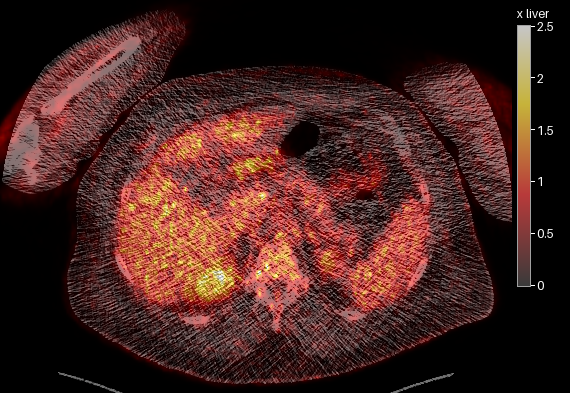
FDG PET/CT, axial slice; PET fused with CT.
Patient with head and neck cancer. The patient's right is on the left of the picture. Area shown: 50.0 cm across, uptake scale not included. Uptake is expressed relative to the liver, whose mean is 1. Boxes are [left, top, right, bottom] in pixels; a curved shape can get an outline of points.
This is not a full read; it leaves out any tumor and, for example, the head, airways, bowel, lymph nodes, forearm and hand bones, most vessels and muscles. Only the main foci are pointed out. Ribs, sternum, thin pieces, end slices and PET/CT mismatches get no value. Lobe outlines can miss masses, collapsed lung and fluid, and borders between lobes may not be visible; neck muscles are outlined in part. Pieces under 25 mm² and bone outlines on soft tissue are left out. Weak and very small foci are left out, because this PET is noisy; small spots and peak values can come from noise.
The slice passes through the abdomen.
Anatomy and uptake:
Left adrenal: [304, 226, 317, 244]
Right adrenal: [227, 234, 238, 253]
Right kidney: [206, 271, 231, 293]
Liver: [124, 106, 304, 307]; mean uptake on this slice 1.0 times the whole liver's mean
Pancreas: outline 292,166 303,168 323,192 324,204 339,223 357,229 357,247 348,247 319,230 304,192 285,181 284,174; about 0.7 x liver
Spleen: [327, 200, 423, 307]; about 0.9 x liver
Stomach with its contents: [276, 120, 323, 165]; about 0.1 x liver
Aorta: [270, 215, 297, 240]; about 0.8 x liver
IVC: [229, 211, 255, 236]; about 1.1 x liver
Portal or splenic vein: [206, 188, 225, 199] and [299, 202, 311, 213] and [307, 217, 312, 222]
Left paraspinal muscles: [283, 306, 348, 351]; about 0.3 x liver
Right paraspinal muscles: [195, 306, 267, 354]; about 0.2 x liver
Right humerus: [14, 153, 39, 184]; about 0.4 x liver
Vertebrae (parts of two levels): [254, 244, 299, 307] and outline 264,297 276,302 287,297 294,299 279,314 279,327 276,329 272,327 271,308 259,302; about 1.2 x liver
Right ribs: [122, 190, 128, 201] and [116, 252, 129, 278] and [245, 278, 249, 285] and [182, 316, 206, 323]
Left ribs: [421, 181, 428, 200] and [411, 259, 426, 284] and [302, 278, 307, 286] and [342, 311, 364, 319]
Increased uptake in or close to the right kidney lies at [213, 270, 224, 284]; peak above the display maximum of 2.5 x liver.